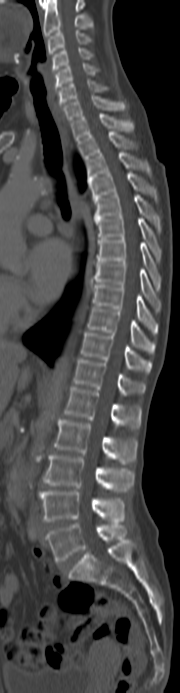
Sagittal CT following the curve of the spine, bone window.
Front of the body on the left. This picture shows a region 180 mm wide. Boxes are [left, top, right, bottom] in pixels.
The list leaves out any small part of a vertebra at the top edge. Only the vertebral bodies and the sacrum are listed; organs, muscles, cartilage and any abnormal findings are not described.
The vertebral bodies shown are:
- C2: [43, 0, 61, 35] (only partly shown)
- C3: [48, 34, 64, 50]
- C4: [53, 53, 67, 66]
- C5: [57, 69, 71, 83]
- C6: [60, 85, 75, 100]
- C7: [65, 102, 81, 117]
- T1: [71, 120, 89, 137]
- T2: [79, 137, 97, 157]
- T3: [87, 158, 107, 178]
- T4: [90, 177, 114, 197]
- T5: [98, 196, 120, 215]
- T6: [99, 219, 123, 237]
- T7: [99, 240, 125, 260]
- T8: [98, 263, 125, 284]
- T9: [95, 285, 123, 308]
- T10: [88, 309, 119, 332]
- T11: [82, 333, 112, 358]
- T12: [75, 360, 106, 386]
- L1: [66, 388, 98, 417]
- L2: [57, 420, 90, 451]
- L3: [45, 456, 83, 485]
- L4: [42, 492, 78, 521]
- L5: [48, 525, 84, 560]
- Sacrum and coccyx: [68, 543, 164, 683]